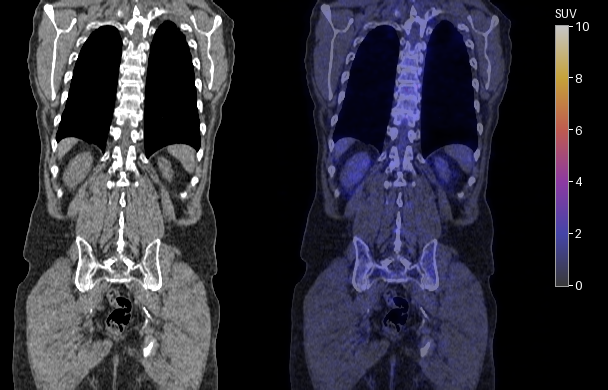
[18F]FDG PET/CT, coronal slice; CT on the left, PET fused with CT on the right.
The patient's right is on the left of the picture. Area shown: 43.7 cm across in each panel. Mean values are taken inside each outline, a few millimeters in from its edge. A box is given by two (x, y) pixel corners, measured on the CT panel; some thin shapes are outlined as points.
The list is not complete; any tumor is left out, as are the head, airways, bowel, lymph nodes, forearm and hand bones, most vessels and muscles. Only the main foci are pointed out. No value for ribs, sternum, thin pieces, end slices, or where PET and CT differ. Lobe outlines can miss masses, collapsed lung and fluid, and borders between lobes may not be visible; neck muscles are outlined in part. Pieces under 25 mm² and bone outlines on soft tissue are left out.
The plane lies in the back part of the trunk.
Left kidney: (158, 157)-(171, 177). Right kidney, (64, 152)-(91, 185), SUVmean 1.6. Liver, (58, 139)-(76, 156), SUVmean 1.4. The left lower lobe is at (144, 36)-(199, 156), SUVmean 0.4. The right lower lobe is at (56, 51)-(120, 151), SUVmean 0.4. Left upper lobe: (156, 22)-(186, 50). Right upper lobe (77, 26)-(120, 63): SUVmean 0.5. Spleen (167, 144)-(193, 171): SUVmean 1.1. Left deep back muscles (125, 174)-(163, 260) and (139, 0)-(158, 16): SUVmean 0.8. Right deep back muscles, (77, 176)-(118, 258) and (114, 0)-(132, 20), SUVmean 0.7. The left gluteus maximus is at (147, 262)-(207, 389), SUVmean 0.6. Right gluteus maximus (28, 257)-(106, 389): SUVmean 0.6. Left gluteus medius (159, 244)-(177, 276): SUVmean 0.7. The right gluteus medius is at (69, 242)-(77, 260). Left ilium, (142, 238)-(161, 290), SUVmean 1.4. Left ischium: (143, 341)-(154, 357). The left hip bone is at (145, 319)-(147, 327). The right ilium is at (75, 236)-(93, 290), SUVmean 1.3. The sacrum is at (89, 255)-(146, 288), SUVmean 1.2. Left scapula: outline (192, 17) (197, 29) (202, 32) (208, 32) (212, 29) (215, 17) (220, 19) (217, 27) (209, 36) (208, 53) (212, 60) (212, 81) (209, 89) (211, 64) (207, 51) (208, 37) (204, 33) (203, 35) (198, 33) (194, 27). The right scapula is at outline (45, 4) (49, 4) (52, 7) (53, 20) (59, 30) (67, 30) (73, 19) (75, 21) (69, 31) (64, 33) (62, 31) (56, 37) (52, 75) (55, 94) (53, 98) (51, 96) (51, 69) (56, 30) (53, 22) (45, 12), SUVmean 0.9. Vertebrae (parts of 16 levels) (133, 6)-(138, 16) and (139, 7)-(156, 25) and (118, 11)-(122, 18) and (126, 17)-(136, 25) and (142, 24)-(148, 42) and (126, 26)-(133, 35) and (125, 41)-(143, 55) and (123, 56)-(141, 68) and (120, 69)-(141, 83) and (118, 84)-(141, 96) and (117, 97)-(140, 111) and (116, 112)-(138, 126) and (114, 127)-(119, 140) and (130, 129)-(136, 141) and (112, 146)-(119, 166) and (126, 146)-(135, 170) and (107, 161)-(115, 173) and (132, 163)-(138, 175) and (112, 172)-(129, 186) and (106, 180)-(111, 186) and (134, 182)-(138, 186) and (118, 193)-(124, 205) and (118, 212)-(122, 226) and (117, 229)-(122, 243) and (116, 244)-(122, 252): SUVmean 1.7. Right ribs: (87, 22)-(124, 29) and (77, 37)-(86, 46) and (123, 37)-(127, 44) and (122, 51)-(124, 57) and (69, 52)-(77, 63) and (120, 66)-(122, 72) and (65, 71)-(71, 81) and (62, 92)-(67, 104) and (115, 109)-(116, 115) and (54, 114)-(59, 125) and (110, 127)-(113, 136) and (53, 139)-(56, 151) and (101, 152)-(108, 160) and (51, 165)-(57, 175) and (58, 189)-(62, 196). Left ribs at (158, 9)-(160, 14) and (180, 24)-(190, 31) and (148, 28)-(154, 35) and (187, 39)-(195, 48) and (144, 41)-(148, 50) and (142, 54)-(145, 63) and (192, 58)-(199, 68) and (141, 67)-(143, 74) and (194, 79)-(200, 91) and (197, 99)-(201, 111) and (140, 112)-(141, 119) and (199, 124)-(205, 132) and (137, 129)-(142, 138) and (197, 148)-(202, 158) and (140, 154)-(146, 162) and (191, 176)-(196, 185) and (180, 191)-(185, 196).